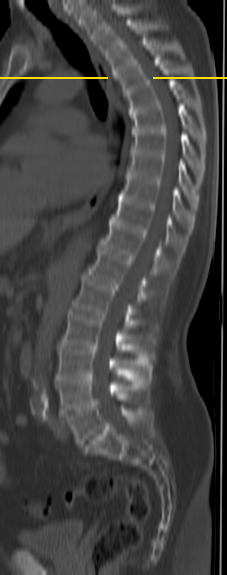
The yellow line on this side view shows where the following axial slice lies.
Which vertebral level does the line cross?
The line crosses the T4 vertebral body.
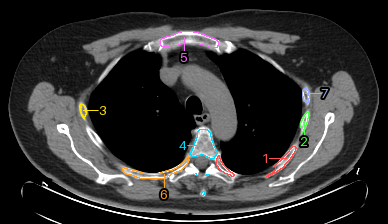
CT, axial slice, soft-tissue window.
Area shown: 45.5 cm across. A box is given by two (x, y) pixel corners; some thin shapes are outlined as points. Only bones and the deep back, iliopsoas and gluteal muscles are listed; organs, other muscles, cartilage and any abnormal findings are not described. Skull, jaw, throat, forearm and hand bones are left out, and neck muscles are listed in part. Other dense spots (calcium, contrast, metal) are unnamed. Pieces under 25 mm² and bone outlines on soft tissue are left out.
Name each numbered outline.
1: left 5th rib
2: left 4th rib
3: right 3rd rib
4: T4 vertebra
5: sternum
6: right 5th rib
7: left 3rd rib
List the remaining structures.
Part of T5: (170, 164)-(197, 182) and (206, 164)-(233, 183)
Left 2nd rib: (261, 55)-(282, 72)
Right 2nd rib: (98, 60)-(116, 81)
Right 4th rib: (87, 128)-(101, 148)
Left scapula: outline (328, 113) (332, 113) (334, 118) (328, 125) (316, 151) (297, 169) (292, 180) (270, 185) (277, 179) (291, 174) (312, 154) (323, 135) (325, 117)
Right scapula: outline (59, 124) (64, 124) (68, 128) (73, 146) (80, 156) (102, 173) (125, 175) (130, 183) (123, 177) (114, 177) (103, 183) (99, 182) (96, 170) (75, 153) (69, 137) (58, 130)
Left deep back muscles: (206, 177)-(229, 193)
Right deep back muscles: (171, 176)-(197, 193)